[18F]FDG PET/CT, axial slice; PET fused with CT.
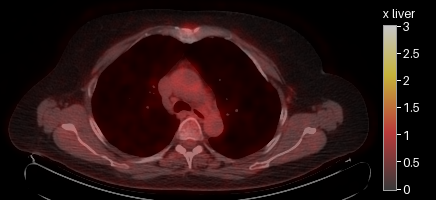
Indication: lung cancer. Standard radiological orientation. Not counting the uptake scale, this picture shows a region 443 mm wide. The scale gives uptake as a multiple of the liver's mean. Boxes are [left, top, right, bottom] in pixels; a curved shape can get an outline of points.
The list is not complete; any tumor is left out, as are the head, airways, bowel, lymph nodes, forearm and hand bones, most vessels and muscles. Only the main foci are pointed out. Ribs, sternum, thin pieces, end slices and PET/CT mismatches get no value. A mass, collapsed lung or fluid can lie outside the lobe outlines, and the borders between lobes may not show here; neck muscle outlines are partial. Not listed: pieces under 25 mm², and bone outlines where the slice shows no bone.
The slice passes through the chest.
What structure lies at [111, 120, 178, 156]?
Right lower lobe, mean uptake 0.3 times the liver's.
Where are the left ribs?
At [242, 48, 266, 78] and [280, 108, 286, 124] and [264, 135, 279, 152].
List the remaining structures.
Sternum: [176, 28, 199, 42]
Vertebrae (parts of two levels): [177, 118, 202, 140] and [176, 145, 184, 150] and [193, 146, 201, 151] and [177, 150, 201, 166]; mean uptake 0.8 times the liver's
Right upper lobe: [92, 35, 181, 142]; mean uptake 0.2 times the liver's
Left scapula: outline 308,127 313,128 315,130 314,132 305,133 295,147 275,157 267,166 256,165 251,167 256,162 268,160 291,148
Left upper lobe: [184, 38, 279, 145]; mean uptake 0.2 times the liver's
Right ribs: [88, 79, 95, 96] and [90, 119, 104, 143] and [139, 154, 159, 162]
Left lower lobe: [210, 137, 263, 157]
Left deep back muscles: [193, 155, 217, 170]; mean uptake 0.4 times the liver's
Right deep back muscles: [161, 154, 185, 169]; mean uptake 0.4 times the liver's
Aorta: [173, 69, 203, 99] and [204, 114, 223, 136]; mean uptake 0.8 times the liver's
Right scapula: outline 64,124 72,124 79,138 96,153 119,164 125,164 126,166 112,165 106,158 96,154 85,146 78,139 74,131 63,127